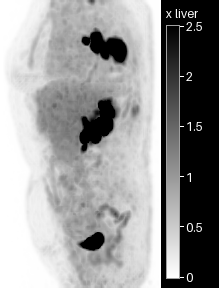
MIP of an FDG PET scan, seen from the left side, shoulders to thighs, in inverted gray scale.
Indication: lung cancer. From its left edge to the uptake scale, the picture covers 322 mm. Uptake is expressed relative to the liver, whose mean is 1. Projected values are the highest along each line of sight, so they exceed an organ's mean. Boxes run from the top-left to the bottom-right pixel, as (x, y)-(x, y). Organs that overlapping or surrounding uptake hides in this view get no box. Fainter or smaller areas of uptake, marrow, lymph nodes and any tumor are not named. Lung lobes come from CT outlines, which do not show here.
Organs that stand out:
Liver: (34, 79)-(115, 168); projected value about 1.1 x the liver's mean
Urinary bladder: (73, 232)-(105, 250); peak over 2.5 x liver, where the scale ends
Kidney region: (74, 94)-(121, 150); peak over 2.5 x liver, where the scale ends
Increased uptake at the level of the chest covers (80, 28)-(127, 64) (peak over 2.5 x liver, where the scale ends).
Further areas of uptake project over the abdomen or pelvis at (80, 144)-(88, 150); peak over 2.5 x liver, where the scale ends.